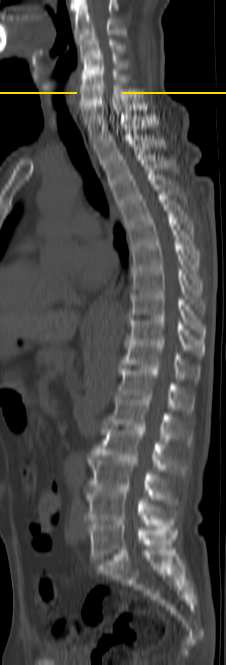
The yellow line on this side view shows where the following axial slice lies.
The slice is at C6.
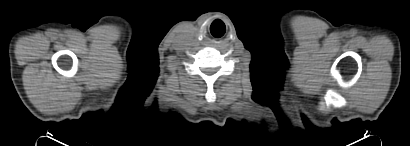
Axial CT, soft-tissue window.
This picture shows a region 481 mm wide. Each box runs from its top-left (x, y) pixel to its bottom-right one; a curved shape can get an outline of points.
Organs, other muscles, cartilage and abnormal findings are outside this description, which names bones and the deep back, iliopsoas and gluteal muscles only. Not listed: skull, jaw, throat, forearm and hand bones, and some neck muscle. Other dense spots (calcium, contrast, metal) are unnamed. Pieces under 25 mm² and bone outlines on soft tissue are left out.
C6 at outline (205, 48) (212, 48) (221, 55) (231, 51) (235, 60) (229, 74) (220, 74) (213, 81) (213, 101) (206, 98) (206, 81) (198, 73) (188, 73) (184, 64) (187, 56). Left humerus at (332, 51) to (361, 86). Right humerus at (51, 49) to (76, 75). Left scapula: (326, 90) to (344, 105). The left paraspinal muscles (part) are at (218, 83) to (233, 98). Right paraspinal muscles (part) at (183, 83) to (199, 97).